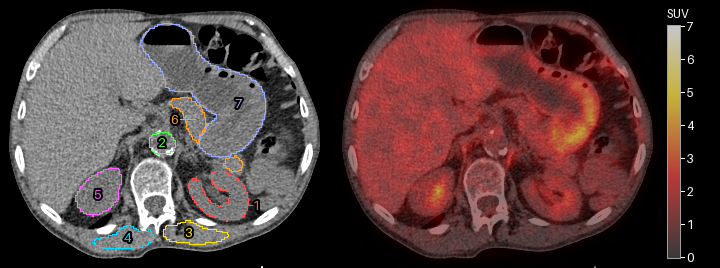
FDG PET/CT, axial view; left: CT; right: fused PET/CT.
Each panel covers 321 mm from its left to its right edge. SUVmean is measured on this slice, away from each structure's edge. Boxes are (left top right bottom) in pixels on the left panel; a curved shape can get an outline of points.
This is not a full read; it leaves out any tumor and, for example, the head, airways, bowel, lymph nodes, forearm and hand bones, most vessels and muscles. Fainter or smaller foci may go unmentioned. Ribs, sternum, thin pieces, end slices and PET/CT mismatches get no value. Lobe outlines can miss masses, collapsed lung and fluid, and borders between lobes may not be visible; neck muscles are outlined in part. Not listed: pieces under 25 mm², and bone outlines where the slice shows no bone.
The slice passes through the abdomen.
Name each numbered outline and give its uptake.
1: left kidney, mean SUV 1.9
2: aorta, mean SUV 1.4
3: left paraspinal muscles, mean SUV 0.5
4: right paraspinal muscles, mean SUV 0.5
5: right kidney, mean SUV 2.2
6: pancreas, mean SUV 1.7
7: stomach with its contents, mean SUV 1.7; in or next to it: SUV up to 4.4 here
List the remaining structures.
Left adrenal: (185 148 196 162)
Right adrenal: (116 148 122 157)
Liver: (23 23 164 211); mean SUV 1.9
Lower lobe of the right lung: (99 218 105 224)
IVC: (126 120 139 131)
Portal or splenic vein: (112 89 118 99)
Right psoas muscle: (125 194 131 205)
Vertebrae (parts of two levels): (131 158 175 230) and (145 214 170 233); mean SUV 1.2
Right ribs: (26 61 38 79) and (19 100 24 117) and (15 146 22 170) and (40 203 59 222) and (95 225 113 233)
Left ribs: (286 66 293 74) and (300 98 307 116) and (302 143 312 170) and (254 208 278 224) and (197 218 216 225)